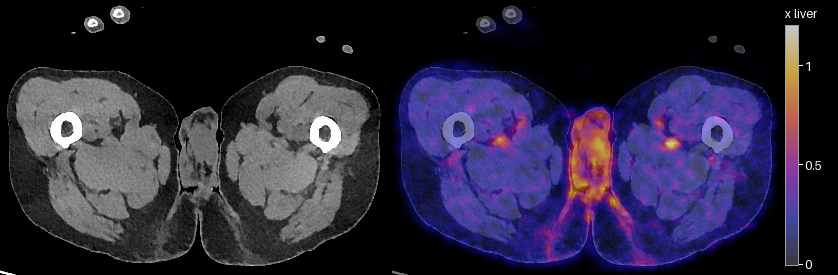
FDG PET/CT, transverse slice; left: CT; right: fused PET/CT.
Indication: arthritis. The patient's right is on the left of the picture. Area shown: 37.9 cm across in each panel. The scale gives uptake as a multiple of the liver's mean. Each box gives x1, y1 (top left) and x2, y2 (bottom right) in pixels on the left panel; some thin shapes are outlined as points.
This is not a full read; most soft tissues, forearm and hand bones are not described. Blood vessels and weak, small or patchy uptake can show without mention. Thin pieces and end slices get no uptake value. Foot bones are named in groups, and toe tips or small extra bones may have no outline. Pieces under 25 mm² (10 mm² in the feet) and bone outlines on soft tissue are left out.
Thighs.
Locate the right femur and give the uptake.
At x1=51 y1=111 x2=82 y2=147; about 0.1 x liver.
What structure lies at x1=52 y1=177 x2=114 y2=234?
Right gluteus maximus, about 0.2 x liver.
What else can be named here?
Left gluteus maximus: x1=294 y1=172 x2=338 y2=233; about 0.2 x liver
Left femur: x1=310 y1=114 x2=341 y2=151; about 0.2 x liver